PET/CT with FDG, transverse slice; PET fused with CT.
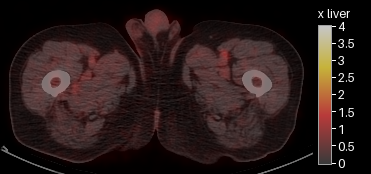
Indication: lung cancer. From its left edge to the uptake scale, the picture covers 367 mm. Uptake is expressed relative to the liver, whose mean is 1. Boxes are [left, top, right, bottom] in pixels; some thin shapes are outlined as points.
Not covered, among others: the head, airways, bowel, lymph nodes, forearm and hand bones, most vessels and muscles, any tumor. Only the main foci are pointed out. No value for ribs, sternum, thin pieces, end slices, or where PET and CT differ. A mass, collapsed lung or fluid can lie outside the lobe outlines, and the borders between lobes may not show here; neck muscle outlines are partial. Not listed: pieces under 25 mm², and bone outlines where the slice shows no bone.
Level of the upper thighs, below the pelvic bones.
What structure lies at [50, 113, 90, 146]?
Right gluteus maximus, about 0.3 x liver.
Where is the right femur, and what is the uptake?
At [42, 70, 69, 95]; about 0.4 x liver.
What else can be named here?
Left gluteus maximus: [223, 110, 259, 145]; about 0.2 x liver
Left femur: [242, 70, 271, 96]; about 0.3 x liver